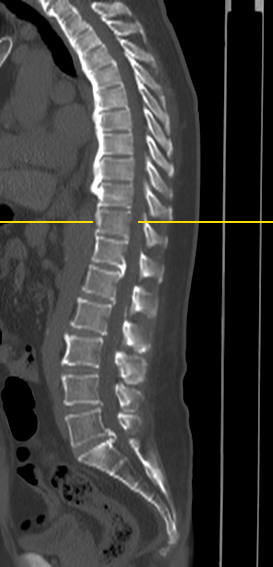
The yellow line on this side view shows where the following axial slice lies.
The slice is at T11.
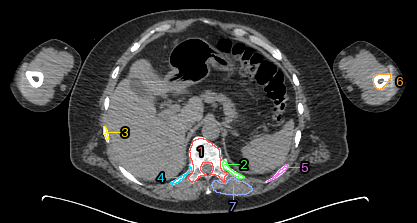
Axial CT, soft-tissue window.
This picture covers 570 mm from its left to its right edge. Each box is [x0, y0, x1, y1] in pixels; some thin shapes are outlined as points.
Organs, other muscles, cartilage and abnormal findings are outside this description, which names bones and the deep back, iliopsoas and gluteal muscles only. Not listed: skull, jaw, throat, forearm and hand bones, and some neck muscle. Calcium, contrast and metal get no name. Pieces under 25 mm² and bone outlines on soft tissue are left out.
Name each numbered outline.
1: T11
2: left rib 11
3: right rib 9
4: right rib 11
5: left rib 10
6: left humerus
7: left paraspinal muscles
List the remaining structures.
Left rib 6: [273, 49, 280, 58]
Left rib 7: [293, 74, 298, 84]
Left rib 8: [299, 103, 302, 113]
Left rib 9: [295, 130, 300, 146]
Right rib 7: [112, 67, 118, 77]
Right rib 8: [105, 96, 108, 108]
Right rib 10: [119, 167, 140, 183]
Right humerus: [26, 71, 43, 86]
Right paraspinal muscles: [163, 181, 204, 197]